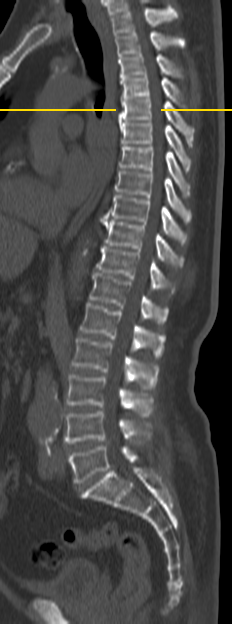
Sagittal CT along the spine; the yellow line, broken over the vertebra, marks the level of the next picture.
The line runs through the body of T5.
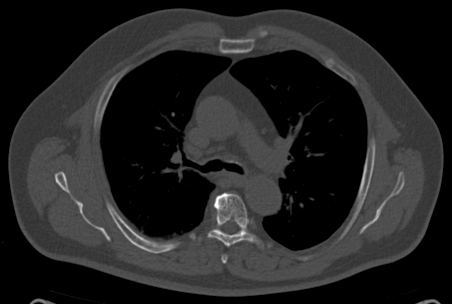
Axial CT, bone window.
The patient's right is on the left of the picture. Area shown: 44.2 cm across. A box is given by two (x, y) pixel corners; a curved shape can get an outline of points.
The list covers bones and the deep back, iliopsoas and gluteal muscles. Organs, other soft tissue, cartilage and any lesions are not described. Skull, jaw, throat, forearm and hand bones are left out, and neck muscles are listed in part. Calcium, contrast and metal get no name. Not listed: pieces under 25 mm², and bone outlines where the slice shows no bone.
Part of T4: (221, 254)-(226, 262). The T5 vertebra is at (207, 192)-(263, 248). Left 4th rib at (326, 58)-(355, 85). The left 5th rib is at outline (372, 140) (374, 161) (365, 198) (354, 221) (339, 239) (355, 211) (367, 151) and (299, 257)-(309, 261). The right 4th rib is at outline (125, 69) (107, 99) (100, 125) (95, 130) (95, 115) (99, 100) (108, 82). The right 5th rib is at outline (107, 203) (121, 221) (142, 239) (178, 244) (157, 253) (133, 244) (116, 224) and (190, 233)-(195, 239). The sternum is at (219, 38)-(254, 53). Left scapula at outline (401, 172) (404, 183) (400, 191) (386, 201) (377, 219) (361, 232) (361, 229) (374, 217) (379, 206) (393, 190). Right scapula: outline (57, 172) (65, 175) (68, 188) (82, 204) (82, 211) (86, 218) (102, 227) (109, 239) (84, 219) (70, 195) (56, 182). Left deep back muscles at (232, 243)-(272, 271). Right deep back muscles: (181, 240)-(221, 268).